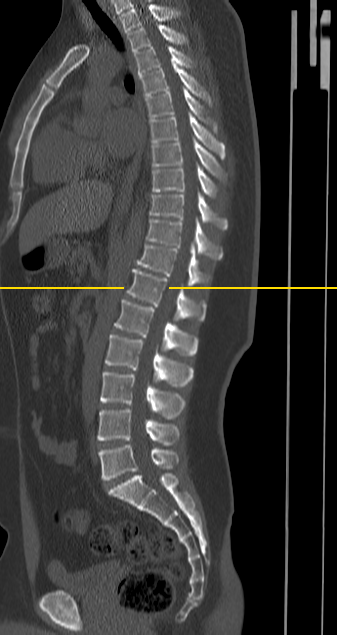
The yellow line on this side view shows where the following axial slice lies.
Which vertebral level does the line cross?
Level: T12.
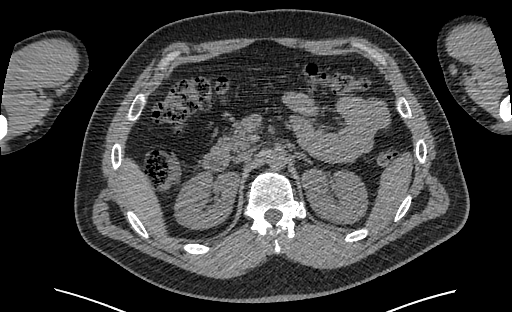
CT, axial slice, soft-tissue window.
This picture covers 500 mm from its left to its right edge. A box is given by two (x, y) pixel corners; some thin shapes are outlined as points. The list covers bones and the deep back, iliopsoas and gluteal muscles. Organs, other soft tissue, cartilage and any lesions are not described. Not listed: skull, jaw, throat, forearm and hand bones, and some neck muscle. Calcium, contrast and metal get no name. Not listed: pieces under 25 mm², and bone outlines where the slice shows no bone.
[{"structure": "T12 vertebra", "location": "(248, 173)-(297, 237)"}, {"structure": "left 8th rib", "location": "(397, 98)-(410, 115)"}, {"structure": "left 9th rib", "location": "(417, 139)-(425, 162)"}, {"structure": "left 10th rib", "location": "(395, 196)-(410, 220)"}, {"structure": "left 11th rib", "location": "(346, 230)-(367, 240)"}, {"structure": "left 12th rib", "location": "(296, 204)-(305, 217)"}, {"structure": "right 8th rib", "location": "(129, 95)-(145, 120)"}, {"structure": "right 9th rib", "location": "(112, 144)-(120, 168)"}, {"structure": "right 10th rib", "location": "(127, 212)-(146, 237)"}, {"structure": "right 11th rib", "location": "(184, 244)-(208, 252)"}, {"structure": "left humerus", "location": "(500, 97)-(511, 121)"}, {"structure": "right humerus", "location": "(0, 115)-(6, 140)"}, {"structure": "left deep back muscles", "location": "(283, 227)-(348, 265)"}, {"structure": "right deep back muscles", "location": "(197, 232)-(270, 274)"}]